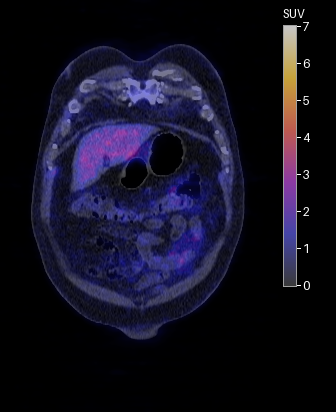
[18F]FDG PET/CT, coronal slice; fused image.
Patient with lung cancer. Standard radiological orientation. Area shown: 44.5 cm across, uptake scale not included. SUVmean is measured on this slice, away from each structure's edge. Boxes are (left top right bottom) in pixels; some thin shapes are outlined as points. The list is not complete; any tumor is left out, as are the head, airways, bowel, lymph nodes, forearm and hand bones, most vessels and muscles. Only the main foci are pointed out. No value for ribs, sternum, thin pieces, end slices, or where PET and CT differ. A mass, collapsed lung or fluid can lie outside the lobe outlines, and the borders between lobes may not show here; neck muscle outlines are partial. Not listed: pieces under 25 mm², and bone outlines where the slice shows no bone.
The plane lies in the front part of the trunk.
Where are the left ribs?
At (190 86 201 98) and (202 105 212 121).
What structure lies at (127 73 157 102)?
Sternum.
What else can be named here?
Right ribs: (80 81 86 91) and (69 101 72 109)
Liver: (69 124 160 192); mean SUV 2.0
Stomach with its contents: (118 131 185 188); mean SUV 0.1, well below the liver